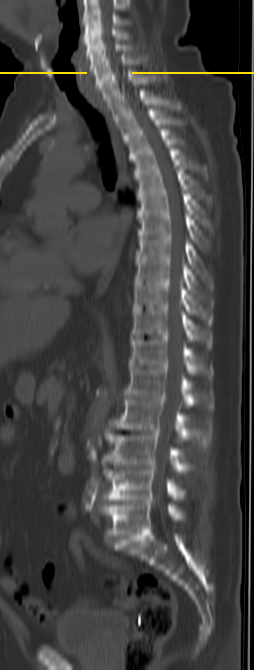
The yellow line on this side view shows where the following axial slice lies.
The line crosses the C6 vertebral body.
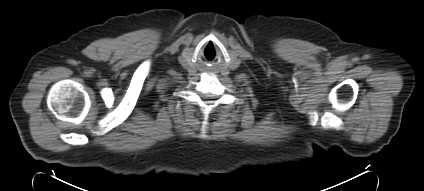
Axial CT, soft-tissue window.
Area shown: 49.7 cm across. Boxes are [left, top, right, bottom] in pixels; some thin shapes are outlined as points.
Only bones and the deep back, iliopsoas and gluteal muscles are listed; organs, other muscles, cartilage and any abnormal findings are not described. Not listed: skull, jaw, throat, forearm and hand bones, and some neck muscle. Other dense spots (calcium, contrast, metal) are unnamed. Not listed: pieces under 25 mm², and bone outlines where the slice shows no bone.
[{"structure": "C6 vertebra", "location": "[186, 78, 232, 93] and [221, 101, 230, 103]"}, {"structure": "part of C7", "location": "outline 181,91 192,92 205,105 211,106 204,127 205,113 202,107 193,100 174,95 175,92 and [216, 95, 241, 103]"}, {"structure": "left clavicle", "location": "[312, 113, 316, 122]"}, {"structure": "right clavicle", "location": "outline 144,64 147,64 147,70 130,112 113,127 102,133 95,133 91,122 111,112 121,103 135,73"}, {"structure": "left humerus", "location": "[330, 78, 358, 110]"}, {"structure": "right humerus", "location": "[47, 80, 90, 124]"}, {"structure": "left scapula", "location": "[322, 113, 340, 126]"}, {"structure": "right scapula", "location": "[60, 132, 86, 143] and [102, 89, 112, 106]"}, {"structure": "left deep back muscles (part)", "location": "[212, 108, 234, 134]"}, {"structure": "right deep back muscles (part)", "location": "[175, 105, 198, 130]"}]